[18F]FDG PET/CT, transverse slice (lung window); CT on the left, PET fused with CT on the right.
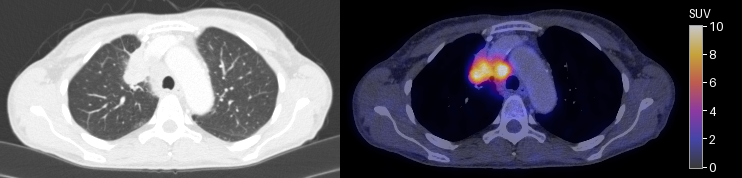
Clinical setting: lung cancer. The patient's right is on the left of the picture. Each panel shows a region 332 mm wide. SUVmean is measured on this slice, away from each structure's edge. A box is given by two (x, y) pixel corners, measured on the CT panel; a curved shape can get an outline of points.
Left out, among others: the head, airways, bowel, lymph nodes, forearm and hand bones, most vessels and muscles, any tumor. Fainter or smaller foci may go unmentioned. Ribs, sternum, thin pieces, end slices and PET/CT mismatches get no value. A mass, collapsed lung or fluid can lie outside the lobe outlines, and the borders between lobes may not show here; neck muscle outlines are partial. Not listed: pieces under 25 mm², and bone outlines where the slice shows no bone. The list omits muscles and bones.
The slice passes through the chest.
Anatomy and uptake:
- Left lower lobe: (203, 128)-(243, 140)
- Left upper lobe: (197, 28)-(277, 138); SUVmean 0.3
- Right upper lobe: (67, 34)-(155, 138); SUVmean 0.3
- Aorta: (166, 46)-(211, 112); SUVmean 1.1
A focus of increased uptake lies in the right lung field, in or next to the right upper lobe, at (123, 49)-(168, 93); peak above SUV 10, the top of the scale.